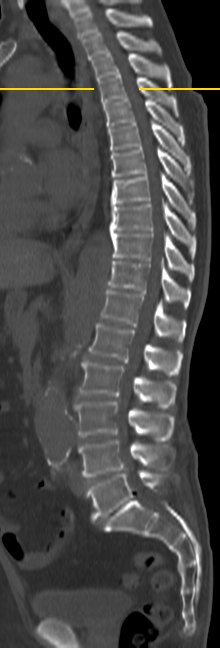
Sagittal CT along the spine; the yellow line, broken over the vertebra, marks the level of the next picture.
The slice is at T4.
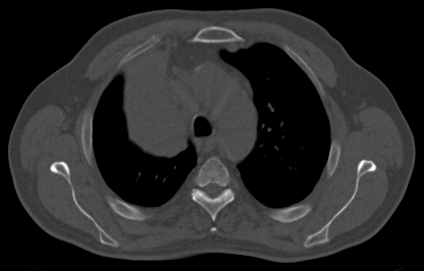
Axial CT, bone window.
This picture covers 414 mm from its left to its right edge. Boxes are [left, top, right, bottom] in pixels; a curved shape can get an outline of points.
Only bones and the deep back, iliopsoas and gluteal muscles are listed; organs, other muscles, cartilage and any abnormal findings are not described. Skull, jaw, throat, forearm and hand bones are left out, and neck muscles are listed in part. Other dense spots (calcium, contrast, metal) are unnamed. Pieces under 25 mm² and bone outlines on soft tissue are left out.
The T4 vertebra is at [195, 157, 228, 187] and [192, 189, 233, 219]. The left rib 2 is at outline 284,43 312,70 321,84 322,94 310,75 286,52 283,46. Left rib 3 at [327, 143, 339, 177]. The left rib 4 is at [270, 206, 310, 222]. The right rib 2 is at [119, 39, 152, 66]. Right rib 3: [82, 115, 92, 162]. The right rib 4 is at [108, 198, 147, 220]. Sternum: [193, 26, 240, 42]. Left scapula at outline 363,159 371,160 376,168 360,177 354,197 329,225 328,239 306,246 307,236 323,227 353,194 357,166. Right scapula: outline 56,161 67,164 77,203 117,242 116,245 101,242 97,227 75,204 67,180 50,170 51,164. Left paraspinal muscles at [219, 207, 252, 234]. Right paraspinal muscles: [174, 206, 209, 233].